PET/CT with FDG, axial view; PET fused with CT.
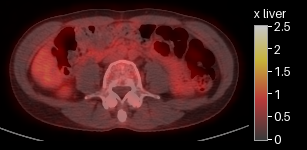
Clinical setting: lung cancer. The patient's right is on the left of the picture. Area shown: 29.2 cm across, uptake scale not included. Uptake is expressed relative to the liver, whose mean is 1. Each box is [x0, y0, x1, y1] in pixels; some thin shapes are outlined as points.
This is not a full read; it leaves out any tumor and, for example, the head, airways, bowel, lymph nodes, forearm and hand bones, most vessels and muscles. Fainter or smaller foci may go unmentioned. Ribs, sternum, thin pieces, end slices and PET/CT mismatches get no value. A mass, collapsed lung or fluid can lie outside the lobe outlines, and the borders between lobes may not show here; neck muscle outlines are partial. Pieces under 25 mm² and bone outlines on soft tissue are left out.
Abdominal level.
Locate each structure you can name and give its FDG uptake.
| Structure | Location | Uptake |
|---|---|---|
| liver | [31, 43, 61, 87] | mean uptake on this slice 0.9 times the whole liver's mean |
| left common iliac artery | [129, 49, 137, 57] | - |
| right common iliac artery | [119, 46, 126, 54] | - |
| left deep back muscles | [129, 101, 177, 128] | mean uptake 0.3 times the liver's |
| right deep back muscles | [66, 102, 116, 127] | mean uptake 0.3 times the liver's |
| left psoas | [145, 62, 167, 92] | mean uptake 0.3 times the liver's |
| right psoas | [76, 59, 100, 92] | mean uptake 0.3 times the liver's |
| vertebrae (parts of two levels) | outline 120,60 133,63 142,88 158,98 145,95 138,106 129,97 121,102 132,88 129,85 112,86 111,90 119,99 111,98 107,107 99,96 85,98 102,89 109,65 and [109, 99, 116, 106] and [128, 99, 134, 105] and [118, 111, 125, 121] | mean uptake 0.6 times the liver's |